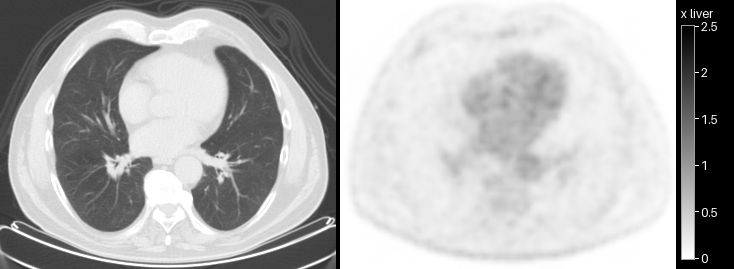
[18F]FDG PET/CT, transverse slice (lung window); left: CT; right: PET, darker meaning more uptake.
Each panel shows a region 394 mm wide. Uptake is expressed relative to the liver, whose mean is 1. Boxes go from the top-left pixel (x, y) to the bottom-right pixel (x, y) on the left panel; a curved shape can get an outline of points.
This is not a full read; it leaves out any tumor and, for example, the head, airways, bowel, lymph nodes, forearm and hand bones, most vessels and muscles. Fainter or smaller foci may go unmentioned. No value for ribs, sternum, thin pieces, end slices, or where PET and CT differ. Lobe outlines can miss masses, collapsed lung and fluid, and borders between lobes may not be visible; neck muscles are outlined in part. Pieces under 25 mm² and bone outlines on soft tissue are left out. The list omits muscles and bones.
The slice passes through the chest.
[{"structure": "left lower lobe", "location": "(191, 119) to (282, 231)", "uptake": "mean uptake 0.2 times the liver's"}, {"structure": "right lower lobe", "location": "(55, 141) to (152, 231)", "uptake": "mean uptake 0.2 times the liver's"}, {"structure": "right middle lobe", "location": "(53, 38) to (158, 155)", "uptake": "mean uptake 0.2 times the liver's"}, {"structure": "left upper lobe", "location": "(206, 45) to (281, 144)", "uptake": "mean uptake 0.2 times the liver's"}, {"structure": "myocardium", "location": "(177, 68) to (225, 119)", "uptake": "mean uptake 0.9 times the liver's"}, {"structure": "left atrium", "location": "(133, 114) to (198, 156)", "uptake": "mean uptake 0.7 times the liver's"}, {"structure": "right atrium", "location": "(117, 77) to (149, 123)", "uptake": "mean uptake 0.7 times the liver's"}, {"structure": "left ventricle", "location": "(174, 96) to (190, 113)"}, {"structure": "right ventricle", "location": "(145, 53) to (204, 90)", "uptake": "mean uptake 0.6 times the liver's"}, {"structure": "aorta", "location": "(174, 156) to (201, 182) and (150, 95) to (171, 115)", "uptake": "mean uptake 0.7 times the liver's"}]